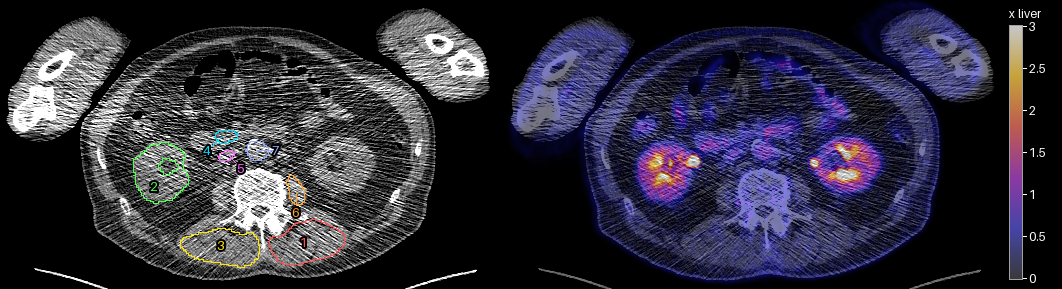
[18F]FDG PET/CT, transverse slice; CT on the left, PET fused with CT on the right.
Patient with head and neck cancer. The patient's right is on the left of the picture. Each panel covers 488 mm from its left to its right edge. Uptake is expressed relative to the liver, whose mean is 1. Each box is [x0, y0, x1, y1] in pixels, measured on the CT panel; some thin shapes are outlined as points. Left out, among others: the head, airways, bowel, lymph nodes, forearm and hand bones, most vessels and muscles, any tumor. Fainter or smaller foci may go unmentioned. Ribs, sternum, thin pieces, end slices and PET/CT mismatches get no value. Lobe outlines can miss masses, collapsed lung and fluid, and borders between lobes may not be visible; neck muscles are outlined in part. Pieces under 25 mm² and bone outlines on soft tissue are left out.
The slice passes through the abdomen.
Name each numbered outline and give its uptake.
1: left deep back muscles, mean uptake 0.3 times the liver's
2: right kidney, mean uptake 1.5 times the liver's
3: right deep back muscles, mean uptake 0.3 times the liver's
4: pancreas
5: inferior vena cava
6: left psoas, mean uptake 0.3 times the liver's
7: aorta, mean uptake 0.9 times the liver's
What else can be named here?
Left kidney: [312, 138, 375, 194]; mean uptake 1.6 times the liver's
Right psoas: [212, 182, 228, 210]; mean uptake 0.3 times the liver's
Vertebrae (parts of two levels): [223, 168, 305, 231] and [266, 220, 275, 231] and [246, 222, 251, 228]; mean uptake 0.5 times the liver's
Right ribs: [97, 150, 103, 167] and [120, 198, 130, 213]
Left ribs: [416, 144, 419, 154] and [391, 189, 399, 202]
Increased uptake in or close to the left kidney lies at [306, 159, 314, 167], [325, 168, 355, 181] and [332, 144, 354, 160]; brightest of these: peak over 3 x liver, where the scale ends. Increased uptake in or close to the right kidney lies at [145, 155, 158, 169], [150, 172, 169, 184] and [182, 155, 195, 166]; highest among them: peak over 3 x liver, where the scale ends.